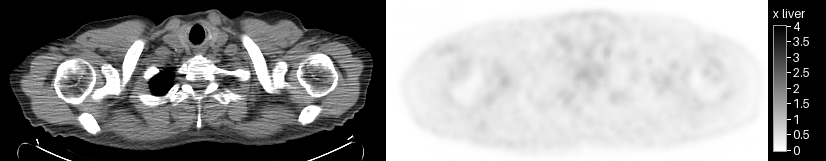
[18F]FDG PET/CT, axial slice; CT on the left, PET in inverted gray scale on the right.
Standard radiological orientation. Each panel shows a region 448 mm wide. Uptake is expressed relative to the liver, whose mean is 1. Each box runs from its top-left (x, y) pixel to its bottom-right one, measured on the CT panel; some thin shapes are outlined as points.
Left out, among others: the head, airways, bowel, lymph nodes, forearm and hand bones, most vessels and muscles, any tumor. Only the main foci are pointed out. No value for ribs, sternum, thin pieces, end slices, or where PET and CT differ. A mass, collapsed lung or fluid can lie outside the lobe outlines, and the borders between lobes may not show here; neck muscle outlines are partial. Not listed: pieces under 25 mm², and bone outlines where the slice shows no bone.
Level of the thoracic inlet.
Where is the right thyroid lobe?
At (179, 32) to (188, 49).
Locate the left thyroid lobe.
At (212, 33) to (216, 41).
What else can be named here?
Vertebrae (parts of three levels): (190, 55) to (207, 62) and (186, 63) to (213, 80) and (172, 85) to (191, 104) and (207, 85) to (216, 90) and (206, 90) to (212, 93) and (214, 93) to (228, 103) and (197, 116) to (200, 127); mean uptake 1.0 times the liver's
Right humerus: (54, 59) to (95, 103); mean uptake 0.4 times the liver's
Left clavicle: outline (245, 38) (258, 48) (278, 93) (269, 92) (260, 82); mean uptake 0.3 times the liver's
Left scapula: (271, 63) to (301, 93) and (300, 105) to (321, 122); mean uptake 0.4 times the liver's
Right scapula: (88, 66) to (119, 100) and (78, 112) to (98, 132); mean uptake 0.5 times the liver's
Left deep back muscles: (203, 98) to (224, 124); mean uptake 0.3 times the liver's
Right deep back muscles: (171, 99) to (195, 125); mean uptake 0.4 times the liver's
Right upper lobe: (149, 71) to (171, 94)
Right clavicle: (120, 41) to (141, 92)
Left ribs: (215, 68) to (248, 80) and (227, 93) to (239, 99)
Left humerus: (296, 54) to (337, 97); mean uptake 0.4 times the liver's
Right ribs: (178, 64) to (185, 73) and (144, 67) to (158, 78) and outline (176, 85) (178, 87) (172, 97) (162, 103) (147, 104) (140, 97) (141, 95) (163, 96)